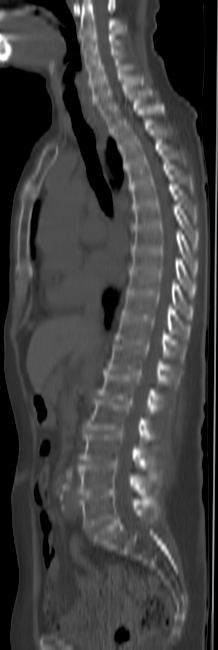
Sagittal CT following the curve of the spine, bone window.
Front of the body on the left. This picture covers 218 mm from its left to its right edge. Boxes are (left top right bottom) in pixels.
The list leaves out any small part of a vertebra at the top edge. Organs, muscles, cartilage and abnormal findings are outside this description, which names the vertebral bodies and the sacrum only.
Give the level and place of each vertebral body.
Vertebral levels from the top down:
C1: (74 5 79 14) (anterior arch)
C2: (79 0 95 39) (only partly shown)
C3: (82 38 97 49)
C4: (84 50 100 64)
C5: (89 65 104 81)
C6: (93 80 109 94)
C7: (98 95 114 110)
T1: (105 113 123 129)
T2: (114 129 134 145)
T3: (122 145 142 164)
T4: (127 165 151 184)
T5: (132 185 157 204)
T6: (135 205 161 229)
T7: (135 230 162 249)
T8: (132 250 162 270)
T9: (131 275 160 294)
T10: (122 295 157 319)
T11: (118 325 150 344)
T12: (109 348 142 371)
L1: (103 375 135 399)
L2: (88 400 128 429)
L3: (84 435 121 464)
L4: (80 465 115 494)
L5: (82 495 116 524)
Sacrum and coccyx: (94 520 185 639)